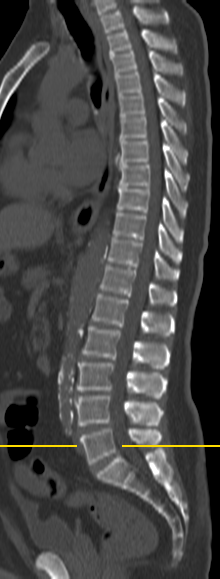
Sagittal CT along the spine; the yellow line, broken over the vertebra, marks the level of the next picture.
The line crosses the L5 vertebral body.
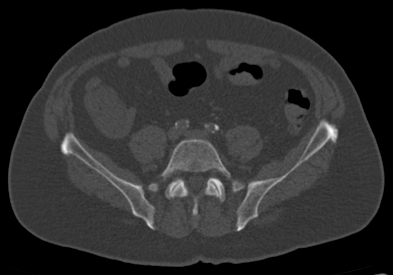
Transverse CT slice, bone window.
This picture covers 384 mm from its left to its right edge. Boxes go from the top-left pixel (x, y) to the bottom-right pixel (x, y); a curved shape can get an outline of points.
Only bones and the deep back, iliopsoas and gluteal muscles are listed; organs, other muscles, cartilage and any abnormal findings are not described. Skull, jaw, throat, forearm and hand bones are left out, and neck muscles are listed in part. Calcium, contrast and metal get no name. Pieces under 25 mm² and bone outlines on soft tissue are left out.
The L5 vertebra is at (161, 140) to (229, 178) and (172, 182) to (186, 196) and (206, 183) to (217, 196) and (193, 199) to (197, 213). Left ilium: outline (321, 119) (336, 126) (336, 141) (327, 141) (285, 178) (272, 185) (257, 205) (257, 216) (236, 230) (236, 210) (246, 196) (249, 183) (274, 179) (286, 173) (303, 155). The right ilium is at outline (69, 131) (107, 170) (127, 182) (142, 186) (143, 196) (154, 207) (154, 229) (150, 229) (140, 216) (133, 215) (129, 200) (108, 179) (77, 156) (61, 152) (61, 140). Sacrum at (232, 180) to (243, 192) and (149, 183) to (157, 190). Left deep back muscles at (203, 202) to (232, 235). The right deep back muscles are at (158, 199) to (189, 235). The left gluteus medius is at outline (326, 145) (331, 146) (332, 151) (326, 172) (296, 198) (264, 209) (263, 200) (267, 194). Right gluteus medius at outline (67, 157) (74, 157) (119, 191) (126, 200) (125, 209) (75, 184) (64, 165). Left psoas at (227, 126) to (260, 159). Left iliacus: outline (312, 126) (314, 130) (296, 161) (282, 172) (258, 176) (261, 166) (279, 159). Right psoas: (130, 126) to (165, 162). Right iliacus: outline (89, 148) (94, 148) (111, 157) (116, 163) (131, 171) (134, 176) (124, 178) (112, 172) (90, 152).